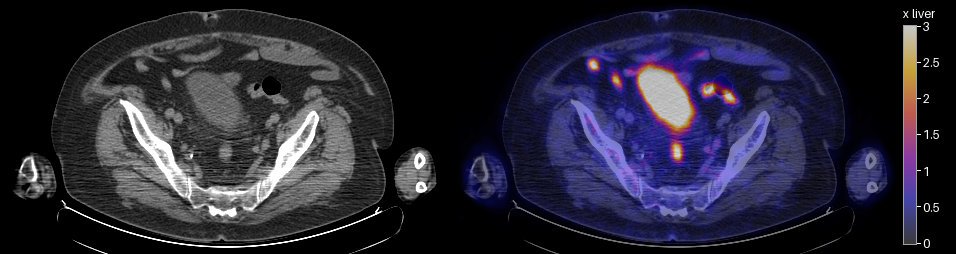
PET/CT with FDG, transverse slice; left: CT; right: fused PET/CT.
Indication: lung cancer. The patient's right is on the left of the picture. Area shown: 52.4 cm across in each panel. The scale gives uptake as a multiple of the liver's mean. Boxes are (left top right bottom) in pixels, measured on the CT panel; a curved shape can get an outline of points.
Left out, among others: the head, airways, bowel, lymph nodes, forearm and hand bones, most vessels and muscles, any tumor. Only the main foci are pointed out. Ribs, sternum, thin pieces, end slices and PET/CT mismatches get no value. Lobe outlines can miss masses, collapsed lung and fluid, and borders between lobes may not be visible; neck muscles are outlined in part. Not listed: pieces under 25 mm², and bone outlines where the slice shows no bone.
Pelvis.
Anatomy and uptake:
Urinary bladder: (187 74 226 108); peak over 3 x liver, where the scale ends
Left iliac artery: (272 112 278 121)
Right iliac artery: (165 108 173 117)
Left iliac vein: (261 140 268 149)
Right iliac vein: (173 113 182 123)
Right deep back muscles: (196 209 207 216)
Left gluteus maximus: (257 174 340 220); mean uptake 0.3 times the liver's
Right gluteus maximus: (113 169 189 219); mean uptake 0.3 times the liver's
Left gluteus medius: (292 119 351 179); mean uptake 0.3 times the liver's
Right gluteus medius: outline 106,113 112,116 124,145 160,172 161,179 155,180 130,167 110,165 102,160 98,152 97,135 100,119; mean uptake 0.4 times the liver's
Left gluteus minimus: outline 325,116 331,116 335,120 318,148 304,158 303,154 315,138 320,121
Right gluteus minimus: outline 116,107 122,110 128,126 150,159 142,156 124,137 113,114
Left iliopsoas: outline 313,100 318,100 320,106 307,115 289,138 280,141 276,135 278,125 286,122; mean uptake 0.3 times the liver's
Right iliopsoas: (134 101 171 141); mean uptake 0.4 times the liver's
Left ilium: outline 311,112 315,112 318,119 309,145 276,182 270,193 261,200 261,183 274,168 280,147 297,132; mean uptake 0.5 times the liver's
Right ilium: outline 120,100 137,109 148,129 169,146 176,166 186,178 185,191 178,193 173,188 153,156 139,142; mean uptake 0.7 times the liver's
Sacrum: (188 178 260 216); mean uptake 0.5 times the liver's
Increased uptake in or close to the urinary bladder lies at (186 65 242 129); peak over 3 x liver, where the scale ends.
There is increased uptake outside the named organs at (252 84 264 94), (271 90 283 101), (138 60 146 69) and (161 75 168 83) (highest among them: peak over 3 x liver, where the scale ends). Uptake is also increased at (221 143 229 159) (peak over 3 x liver, where the scale ends).